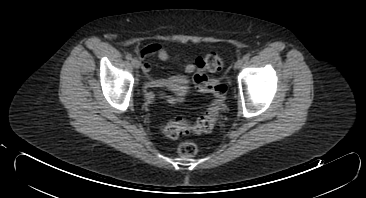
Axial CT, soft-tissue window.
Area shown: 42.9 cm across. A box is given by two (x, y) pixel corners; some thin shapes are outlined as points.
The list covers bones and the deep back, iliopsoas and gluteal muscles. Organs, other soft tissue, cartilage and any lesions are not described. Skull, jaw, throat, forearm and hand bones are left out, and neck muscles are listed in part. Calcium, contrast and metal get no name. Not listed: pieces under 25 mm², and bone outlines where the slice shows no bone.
The slice passes through the pelvis.
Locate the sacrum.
Outline (159, 155) (169, 159) (192, 159) (195, 161) (206, 159) (197, 163) (192, 168) (189, 168) (186, 164) (178, 164) (176, 168) (172, 163).
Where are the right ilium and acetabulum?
At (100, 58)-(133, 110).
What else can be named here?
Right iliopsoas: (94, 43)-(130, 71)
Right gluteus minimus: outline (85, 56) (91, 61) (93, 75) (107, 105) (94, 96) (84, 78) (81, 63)
Left gluteus minimus: outline (288, 63) (292, 64) (292, 70) (287, 93) (279, 107) (269, 111)
Left ilium and acetabulum: (238, 65)-(276, 117)
Right gluteus medius: (60, 57)-(94, 111)
Right gluteus maximus: outline (65, 101) (120, 128) (156, 155) (161, 163) (147, 162) (82, 133) (71, 122)
Left gluteus maximus: outline (304, 109) (304, 121) (296, 131) (261, 144) (231, 161) (213, 162) (218, 153) (253, 129) (277, 122)
Left gluteus medius: (277, 65)-(309, 118)
Left iliopsoas: (246, 46)-(279, 66)